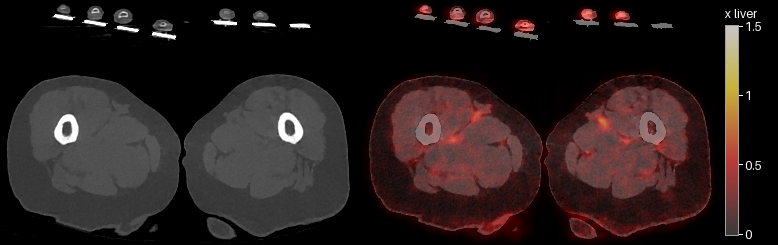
PET/CT with FDG, axial slice (bone window); CT on the left, PET fused with CT on the right.
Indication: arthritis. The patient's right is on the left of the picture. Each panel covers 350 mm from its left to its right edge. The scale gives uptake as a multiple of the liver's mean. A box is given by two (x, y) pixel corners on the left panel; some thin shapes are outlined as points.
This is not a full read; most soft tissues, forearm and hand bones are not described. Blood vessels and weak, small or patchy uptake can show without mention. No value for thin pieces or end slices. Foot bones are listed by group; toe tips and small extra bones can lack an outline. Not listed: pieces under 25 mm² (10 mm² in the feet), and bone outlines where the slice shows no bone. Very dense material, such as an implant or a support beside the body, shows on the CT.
The slice passes through the thighs.
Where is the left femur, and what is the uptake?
At (277, 109)-(303, 144); about 0.1 x liver.
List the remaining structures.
Right femur: (54, 111)-(79, 144); about 0.2 x liver